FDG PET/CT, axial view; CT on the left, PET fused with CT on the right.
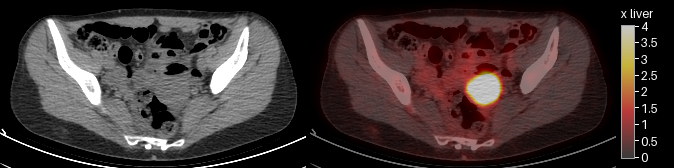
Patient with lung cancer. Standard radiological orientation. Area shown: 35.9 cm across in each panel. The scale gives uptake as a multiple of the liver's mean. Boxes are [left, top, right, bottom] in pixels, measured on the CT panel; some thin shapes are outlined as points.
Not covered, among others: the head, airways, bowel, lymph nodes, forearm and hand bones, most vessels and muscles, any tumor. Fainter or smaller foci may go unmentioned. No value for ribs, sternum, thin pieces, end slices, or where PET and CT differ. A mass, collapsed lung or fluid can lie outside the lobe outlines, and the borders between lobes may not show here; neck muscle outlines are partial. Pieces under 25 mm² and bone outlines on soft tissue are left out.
Pelvic level.
On this slice:
Left external iliac artery: [189, 56, 200, 59]
Right external iliac artery: [104, 53, 109, 58]
Left external iliac vein: [197, 58, 205, 69]
Right external iliac vein: [104, 59, 113, 68]
Left gluteus maximus: outline 266,86 269,86 270,94 261,109 200,140 192,139 192,133 199,124 219,107; mean uptake 0.3 times the liver's
Right gluteus maximus: outline 41,89 104,119 117,130 124,142 120,144 112,141 51,112 43,103; mean uptake 0.3 times the liver's
Left gluteus medius: outline 261,30 271,35 276,47 276,64 270,81 256,90 227,96 230,89 260,60; mean uptake 0.3 times the liver's
Right gluteus medius: outline 36,37 41,39 42,58 46,65 86,101 45,89 33,79 27,67 25,50 28,42; mean uptake 0.3 times the liver's
Left gluteus minimus: [235, 29, 261, 77]; mean uptake 0.2 times the liver's
Right gluteus minimus: outline 45,29 49,33 56,60 73,79 75,85 57,73 46,61 42,50
Left iliopsoas: [203, 23, 243, 68]; mean uptake 0.3 times the liver's
Right iliopsoas: [65, 40, 102, 73]; mean uptake 0.3 times the liver's
Left ilium: outline 245,28 248,29 245,60 225,86 214,93 211,89 213,74 233,55; mean uptake 0.4 times the liver's
Right ilium: outline 48,19 53,22 68,57 95,77 99,87 98,104 91,102 78,82 60,64 46,21; mean uptake 0.6 times the liver's
Sacrum: [124, 136, 183, 149]
There is also increased uptake at [156, 71, 191, 105] (peak above 4 times the liver's mean, the top of the scale), outside the named organs.